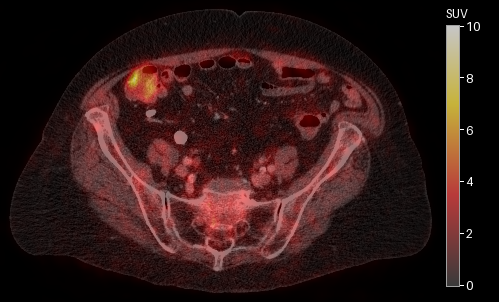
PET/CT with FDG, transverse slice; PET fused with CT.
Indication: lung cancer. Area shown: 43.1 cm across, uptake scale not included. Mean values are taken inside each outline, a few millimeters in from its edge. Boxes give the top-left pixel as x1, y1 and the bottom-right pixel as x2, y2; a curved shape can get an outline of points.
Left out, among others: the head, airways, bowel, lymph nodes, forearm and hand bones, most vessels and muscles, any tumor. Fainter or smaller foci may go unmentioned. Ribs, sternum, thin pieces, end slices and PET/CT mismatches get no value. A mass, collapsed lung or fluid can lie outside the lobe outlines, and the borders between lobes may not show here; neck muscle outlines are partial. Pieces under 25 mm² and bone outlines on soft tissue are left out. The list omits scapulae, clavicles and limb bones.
Pelvis.
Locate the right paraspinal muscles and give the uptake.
At x1=184 y1=247 x2=212 y2=262; mean SUV 1.3.
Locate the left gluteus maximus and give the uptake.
At x1=290 y1=219 x2=329 y2=252; mean SUV 1.1.
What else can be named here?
Right gluteus medius: x1=71 y1=145 x2=138 y2=213; mean SUV 1.2
Left iliac artery: x1=267 y1=165 x2=272 y2=172
Right gluteus minimus: x1=87 y1=128 x2=113 y2=167
Left iliacus muscle: outline 333,131 337,133 334,149 320,172 303,187 290,192 288,188 291,183 319,158
Right iliacus muscle: outline 114,133 120,136 137,160 149,166 157,184 148,182 134,172 122,155; mean SUV 2.1
Left gluteus medius: outline 359,153 366,159 366,176 358,192 341,206 302,227 301,220 308,205 327,183 347,169; mean SUV 1.1
Left paraspinal muscles: x1=228 y1=253 x2=252 y2=264
Right psoas muscle: x1=148 y1=142 x2=177 y2=170; mean SUV 2.2
Sacrum: x1=167 y1=188 x2=280 y2=270; mean SUV 2.1
Right gluteus maximus: outline 90,199 103,200 132,217 149,234 153,246 142,246 105,221 91,209; mean SUV 1.3
Left pelvic bone: outline 341,122 357,126 363,141 340,169 328,176 307,200 297,227 283,250 272,258 265,258 261,251 267,250 265,243 276,229 282,199 303,190 321,172 335,149; mean SUV 1.9
Right iliac vein: x1=176 y1=165 x2=187 y2=176
Left psoas muscle: x1=273 y1=148 x2=297 y2=178; mean SUV 1.8
Right iliac artery: x1=182 y1=157 x2=190 y2=164
Left iliac vein: x1=253 y1=173 x2=270 y2=184
Right pelvic bone: outline 91,108 106,111 113,139 133,172 148,185 163,191 173,252 159,244 145,221 130,183 101,149 96,130 85,116; mean SUV 1.9
There is also increased uptake at x1=128 y1=69 x2=156 y2=98 (SUV up to 8.4 here), outside the named organs.